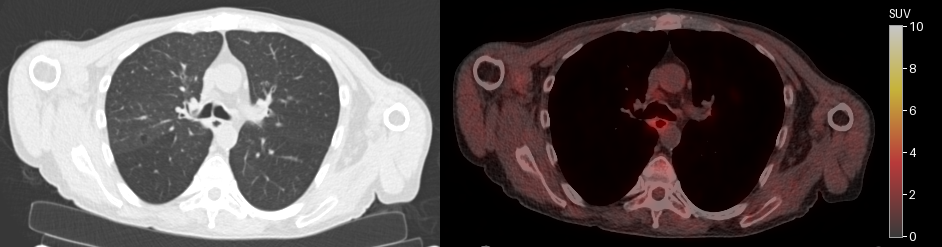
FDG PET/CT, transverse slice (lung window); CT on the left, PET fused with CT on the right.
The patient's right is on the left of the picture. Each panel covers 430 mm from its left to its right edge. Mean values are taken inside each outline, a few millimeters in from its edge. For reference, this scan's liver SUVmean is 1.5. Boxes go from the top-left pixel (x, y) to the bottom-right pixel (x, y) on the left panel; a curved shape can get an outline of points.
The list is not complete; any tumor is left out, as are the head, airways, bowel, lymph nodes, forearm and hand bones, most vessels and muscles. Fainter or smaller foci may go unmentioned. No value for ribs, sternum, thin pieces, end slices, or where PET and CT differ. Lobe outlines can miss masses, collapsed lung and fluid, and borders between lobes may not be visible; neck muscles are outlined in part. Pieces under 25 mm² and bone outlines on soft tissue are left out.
The slice passes through the chest.
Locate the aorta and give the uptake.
At (214, 64) to (240, 92) and (215, 122) to (237, 147); SUVmean 1.1, below the liver.
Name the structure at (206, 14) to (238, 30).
Sternum.
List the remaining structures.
Left humerus: (384, 103) to (408, 130); SUVmean 0.6
Right upper lobe: (104, 31) to (222, 154); SUVmean 0.3, well below the liver
Right scapula: outline (79, 144) (83, 146) (102, 185) (120, 201) (119, 205) (108, 199) (92, 175) (76, 166) (72, 150); SUVmean 1.2
Right humerus: (29, 55) to (60, 89); SUVmean 0.6
Right deep back muscles: (174, 208) to (206, 224); SUVmean 0.8
Left scapula: outline (330, 196) (335, 197) (336, 202) (329, 210) (311, 222) (301, 226) (297, 224) (300, 216) (311, 214); SUVmean 1.3
Vertebrae (parts of two levels): (200, 156) to (231, 180) and outline (204, 181) (228, 185) (226, 194) (242, 208) (245, 217) (238, 217) (225, 207) (181, 209) (181, 202) (197, 195) and (207, 208) to (216, 226); SUVmean 1.4
Left deep back muscles: (217, 212) to (245, 229); SUVmean 1.0
Left lower lobe: (229, 121) to (328, 211); SUVmean 0.3, well below the liver
Left ribs: (312, 45) to (330, 60) and (340, 87) to (348, 106) and (332, 127) to (342, 147) and (315, 165) to (328, 186) and outline (232, 182) (245, 201) (261, 212) (279, 212) (295, 204) (300, 204) (300, 207) (288, 217) (252, 217) (231, 194)
Right lower lobe: (114, 130) to (213, 204); SUVmean 0.2, well below the liver
Left upper lobe: (226, 30) to (339, 146); SUVmean 0.2, well below the liver
Right ribs: (118, 45) to (137, 58) and (100, 76) to (109, 92) and (97, 110) to (105, 127) and (103, 144) to (113, 166) and (184, 177) to (199, 195) and (118, 184) to (139, 204)
There is a focus of increased uptake in the chest, near the midline, next to the aorta (peak SUV 3.0 in this picture), at (207, 121) to (221, 127).